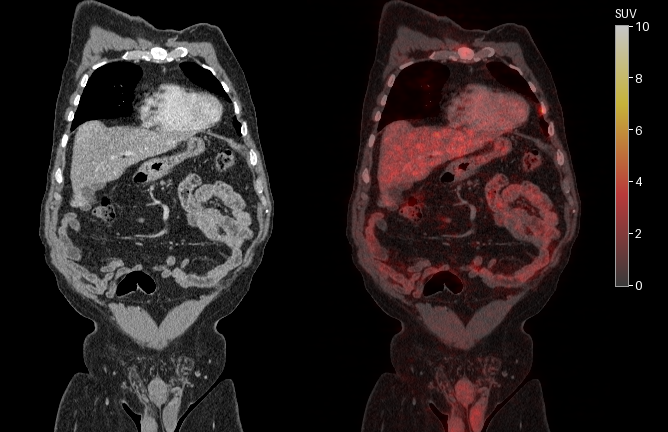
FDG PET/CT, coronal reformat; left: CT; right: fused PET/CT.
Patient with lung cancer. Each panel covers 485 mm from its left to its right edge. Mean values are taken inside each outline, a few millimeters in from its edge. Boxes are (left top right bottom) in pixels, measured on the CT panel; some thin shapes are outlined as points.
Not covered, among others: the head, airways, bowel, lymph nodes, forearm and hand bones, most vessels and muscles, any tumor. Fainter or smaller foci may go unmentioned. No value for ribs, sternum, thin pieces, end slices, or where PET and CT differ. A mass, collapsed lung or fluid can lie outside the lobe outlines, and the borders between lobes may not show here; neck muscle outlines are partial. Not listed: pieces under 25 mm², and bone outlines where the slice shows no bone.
The plane lies in the front part of the trunk.
Outlined structures:
- Gallbladder: (82 182 103 200); SUVmean 0.9, well below the liver
- Liver: (70 120 190 207); SUVmean 2.4
- Right middle lobe: (71 82 134 128); SUVmean 0.4, well below the liver
- Left upper lobe: outline 181,63 192,63 209,71 222,86 229,100 225,96 191,81 180,67 and (233 118 239 133); SUVmean 0.3, well below the liver
- Right upper lobe: (87 62 141 85); SUVmean 0.5, well below the liver
- Pancreas: (160 180 164 184) and (151 185 153 188)
- Stomach: outline 193,136 201,138 204,143 204,149 200,153 184,158 161,177 152,180 144,179 140,169 143,163 148,159 170,156 183,151 187,147 186,140; SUVmean 1.6, below the liver
- Myocardium: (191 94 222 126); SUVmean 1.6, below the liver
- Right atrium: (142 110 143 115)
- Left ventricle: (205 103 215 115)
- Right ventricle: (144 83 206 132); SUVmean 1.6, below the liver
- Portal and splenic vein: (124 151 131 155)
- Sternum: (150 47 167 61)
- Right ribs: (122 53 126 58) and (93 62 105 68) and (81 74 86 85) and (74 95 79 104) and (68 111 72 119) and (62 134 66 145) and (55 169 61 181)
- Left ribs: (183 48 186 53) and (202 65 213 73) and (221 82 227 91) and (234 101 237 112) and (240 122 245 134) and (250 149 255 163)
There is a focus of increased uptake in the lower chest or upper abdomen, left of the midline, next to a left rib (peak SUV 4.8 in this picture), at (232 107 235 113).